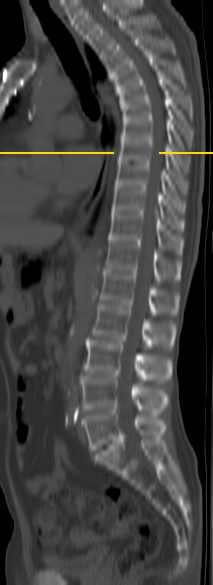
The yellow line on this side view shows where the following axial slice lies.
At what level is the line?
The line runs through the body of T8.
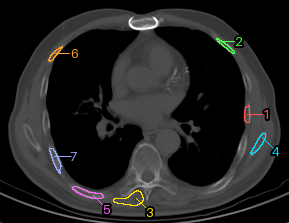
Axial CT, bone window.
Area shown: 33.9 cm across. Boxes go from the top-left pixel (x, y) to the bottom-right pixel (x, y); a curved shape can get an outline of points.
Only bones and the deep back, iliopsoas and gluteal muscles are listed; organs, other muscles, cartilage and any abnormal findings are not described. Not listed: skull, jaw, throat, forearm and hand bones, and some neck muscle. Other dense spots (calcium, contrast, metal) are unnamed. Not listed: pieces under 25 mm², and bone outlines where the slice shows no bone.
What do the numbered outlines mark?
1: left 6th rib
2: left 4th rib
3: right deep back muscles
4: left scapula
5: right 8th rib
6: right 4th rib
7: right 7th rib
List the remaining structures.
Part of T7: (143, 188) to (151, 198)
T8 vertebra: (120, 144) to (176, 196)
Left 5th rib: (243, 75) to (250, 92)
Left 7th rib: (237, 138) to (246, 159)
Left 8th rib: (204, 176) to (231, 193)
Right 5th rib: (40, 77) to (47, 97)
Right 6th rib: (43, 112) to (49, 133)
Sternum: (129, 17) to (158, 29)
Right scapula: (24, 125) to (40, 150)
Left deep back muscles: (151, 190) to (185, 203)